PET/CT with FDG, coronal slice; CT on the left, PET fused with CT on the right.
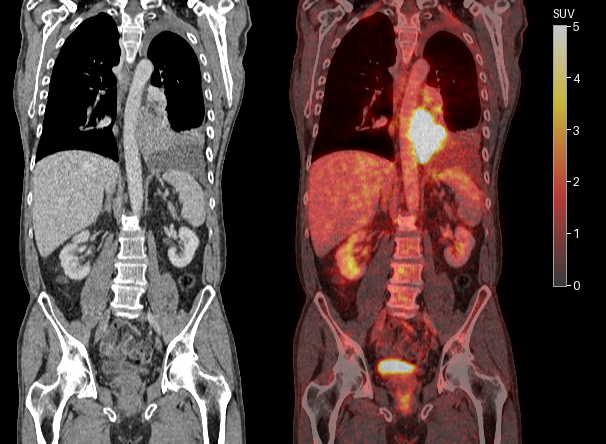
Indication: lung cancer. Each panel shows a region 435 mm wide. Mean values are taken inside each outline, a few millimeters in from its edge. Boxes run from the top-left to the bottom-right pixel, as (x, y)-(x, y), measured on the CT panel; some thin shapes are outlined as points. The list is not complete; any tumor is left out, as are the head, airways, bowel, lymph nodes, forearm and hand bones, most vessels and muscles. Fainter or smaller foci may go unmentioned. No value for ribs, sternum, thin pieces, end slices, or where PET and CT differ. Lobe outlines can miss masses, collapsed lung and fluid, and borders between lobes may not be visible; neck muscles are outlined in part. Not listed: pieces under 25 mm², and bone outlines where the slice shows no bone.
The plane lies in the middle of the trunk.
Structures:
Left adrenal gland: (155, 187)-(165, 198)
Right adrenal gland: (101, 193)-(110, 211)
Urinary bladder: (102, 360)-(131, 374); peak above SUV 5, the top of the scale
Left kidney: (167, 227)-(199, 267); SUVmean 1.5, below the liver
Right kidney: (59, 229)-(89, 280); SUVmean 2.6, above the liver
Liver: (32, 150)-(118, 256); SUVmean 1.8
Right lower lobe: (36, 79)-(117, 160); SUVmean 0.3, well below the liver
Left upper lobe: (148, 32)-(203, 130); SUVmean 0.5, well below the liver
Right upper lobe: (50, 13)-(119, 87); SUVmean 0.4, well below the liver
Pancreas: (169, 208)-(175, 216)
Spleen: (162, 169)-(204, 226); SUVmean 1.6, similar to the liver
Aorta: (122, 60)-(152, 213); SUVmean 1.9, similar to the liver
Left iliac artery: (147, 313)-(159, 332)
Left iliac vein: (136, 311)-(147, 321) and (155, 335)-(161, 349)
Right iliac vein: (95, 309)-(108, 340); SUVmean 1.2, below the liver
Inferior vena cava: (104, 161)-(114, 192); SUVmean 1.8, similar to the liver
Pulmonary artery: (148, 86)-(160, 96)
Left gluteus medius: (207, 300)-(228, 366); SUVmean 0.4
Right gluteus medius: (21, 303)-(45, 387); SUVmean 0.4
Left gluteus minimus: (195, 317)-(215, 370); SUVmean 0.4
Right gluteus minimus: (38, 320)-(61, 381); SUVmean 0.5
Left iliopsoas: outline (150, 236) (154, 242) (154, 256) (157, 267) (162, 274) (170, 275) (174, 285) (175, 312) (187, 311) (196, 294) (199, 294) (192, 316) (184, 324) (181, 331) (177, 332) (170, 340) (167, 340) (161, 331) (148, 299) (150, 284) (148, 242); SUVmean 0.5
Right iliopsoas: outline (108, 236) (111, 238) (115, 248) (112, 259) (112, 273) (108, 281) (107, 299) (100, 309) (97, 319) (89, 328) (84, 342) (82, 342) (62, 325) (54, 307) (67, 320) (80, 319) (82, 316) (81, 294) (84, 283); SUVmean 0.5
Left ilium and acetabulum: outline (206, 285) (210, 285) (214, 290) (214, 295) (196, 322) (191, 345) (196, 359) (194, 362) (179, 362) (172, 369) (170, 377) (168, 374) (166, 375) (166, 379) (171, 380) (176, 389) (162, 392) (161, 382) (167, 347) (173, 337) (182, 331) (193, 316) (197, 303) (200, 301) (202, 289); SUVmean 0.9
Left inferior pubic (ischiopubic) ramus and ischium: (145, 403)-(155, 419); SUVmean 0.7
Right ilium and acetabulum: outline (42, 290) (47, 294) (53, 314) (58, 318) (58, 321) (86, 350) (86, 359) (91, 369) (91, 377) (93, 378) (96, 393) (95, 398) (81, 394) (80, 392) (84, 391) (87, 384) (79, 372) (57, 368) (63, 355) (61, 339) (40, 304) (39, 296); SUVmean 0.8
Right inferior pubic (ischiopubic) ramus and ischium: (103, 408)-(115, 421)
Sacrum: (115, 311)-(137, 317)
Left clavicle: (188, 0)-(198, 6)
Right clavicle: (60, 0)-(75, 12); SUVmean 0.4
Left femur: (170, 360)-(229, 443); SUVmean 0.3
Right femur: (26, 367)-(85, 443); SUVmean 0.3
Left humerus: (215, 0)-(232, 16); SUVmean 0.5
Left scapula: outline (199, 0) (205, 6) (214, 6) (216, 12) (225, 17) (225, 51) (231, 79) (231, 102) (229, 106) (214, 34) (205, 15) (198, 16) (194, 12) (193, 7) and (232, 0)-(237, 1); SUVmean 0.6
Right scapula: outline (62, 4) (66, 6) (67, 14) (65, 18) (56, 24) (45, 39) (36, 84) (34, 111) (31, 117) (28, 111) (34, 95) (43, 38) (42, 13) (49, 7) (56, 9) and (27, 0)-(43, 8); SUVmean 0.4
Vertebrae (parts of 9 levels): (108, 0)-(126, 8) and (141, 0)-(160, 8) and (120, 9)-(143, 29) and (122, 30)-(140, 44) and (124, 45)-(137, 59) and (126, 60)-(130, 63) and (120, 215)-(140, 229) and (117, 238)-(145, 258) and (114, 262)-(145, 284) and (110, 285)-(143, 308); SUVmean 1.8
Right ribs: (108, 9)-(115, 14) and (71, 17)-(81, 29) and (118, 26)-(120, 31) and (56, 37)-(63, 48) and (47, 58)-(53, 68) and (42, 77)-(49, 83) and (40, 90)-(46, 98) and (39, 105)-(44, 115) and (37, 126)-(41, 136) and (30, 154)-(34, 168) and (28, 191)-(31, 203) and (28, 229)-(31, 235)
Left ribs: (186, 34)-(196, 42) and (200, 54)-(205, 65) and (204, 73)-(209, 81) and (205, 90)-(211, 100) and (208, 111)-(213, 121) and (207, 127)-(212, 138) and (206, 146)-(211, 160) and (208, 170)-(212, 183) and (210, 197)-(214, 207) and (209, 229)-(211, 235)
An area of increased uptake lies in the chest, left of the midline, next to the aorta, covering (133, 105)-(170, 162); peak above SUV 5, the top of the scale. A focus of increased uptake lies in the chest, left of the midline, next to the pulmonary artery, at (149, 99)-(154, 102); peak SUV 3.2 in this picture.